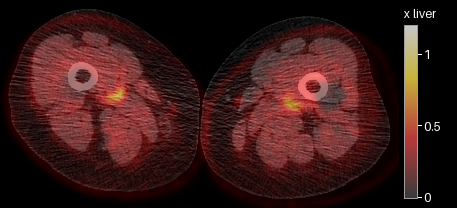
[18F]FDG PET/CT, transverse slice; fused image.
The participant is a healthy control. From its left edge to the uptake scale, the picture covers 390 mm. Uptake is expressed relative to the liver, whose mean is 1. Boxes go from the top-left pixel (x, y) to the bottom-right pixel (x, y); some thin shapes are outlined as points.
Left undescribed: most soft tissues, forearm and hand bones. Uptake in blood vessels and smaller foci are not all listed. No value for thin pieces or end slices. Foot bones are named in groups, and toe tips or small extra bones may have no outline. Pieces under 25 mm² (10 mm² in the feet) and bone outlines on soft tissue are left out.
The slice passes through the thighs.
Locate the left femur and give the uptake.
At (298, 72) to (327, 100); mean uptake 0.3 times the liver's.
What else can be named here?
Right femur: (67, 62) to (97, 91); mean uptake 0.2 times the liver's